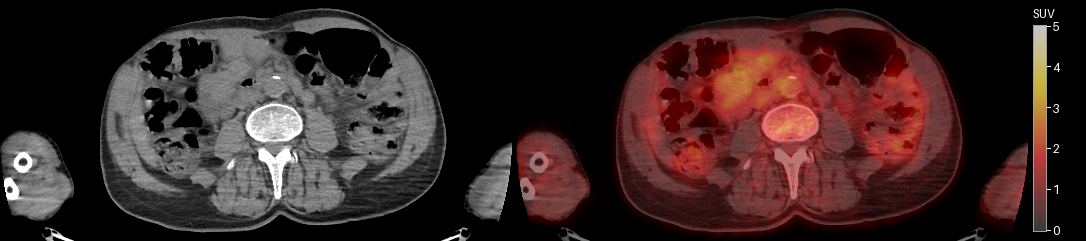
[18F]FDG PET/CT, transverse slice; CT on the left, PET fused with CT on the right.
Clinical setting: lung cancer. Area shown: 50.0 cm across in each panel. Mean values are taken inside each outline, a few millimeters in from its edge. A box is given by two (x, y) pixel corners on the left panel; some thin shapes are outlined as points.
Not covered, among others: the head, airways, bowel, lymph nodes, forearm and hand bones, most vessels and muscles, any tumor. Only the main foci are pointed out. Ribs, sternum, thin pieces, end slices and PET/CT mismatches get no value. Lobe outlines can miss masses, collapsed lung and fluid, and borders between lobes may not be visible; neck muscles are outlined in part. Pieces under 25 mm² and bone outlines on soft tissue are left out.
Abdominal level.
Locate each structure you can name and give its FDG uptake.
On this slice:
Liver: (127, 72)-(157, 166)
Aorta: (263, 77)-(287, 96); mean SUV 2.2
IVC: (241, 92)-(259, 103)
Left paraspinal muscles: (285, 162)-(339, 209); mean SUV 0.9
Right paraspinal muscles: (214, 164)-(270, 214); mean SUV 0.8
Left psoas muscle: (305, 109)-(334, 151); mean SUV 0.8
Right psoas muscle: (215, 118)-(244, 157); mean SUV 0.7
Vertebra: (246, 104)-(302, 141) and outline (286, 149) (292, 160) (286, 161) (282, 167) (280, 196) (277, 198) (271, 172) (268, 165) (259, 158) (259, 152) (263, 150) (274, 158) and (228, 161)-(233, 167); mean SUV 1.9